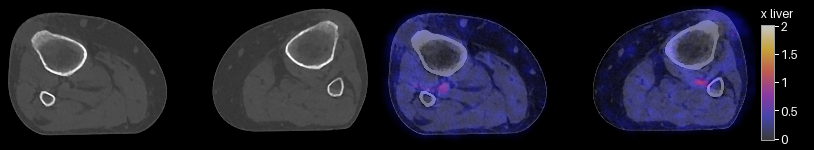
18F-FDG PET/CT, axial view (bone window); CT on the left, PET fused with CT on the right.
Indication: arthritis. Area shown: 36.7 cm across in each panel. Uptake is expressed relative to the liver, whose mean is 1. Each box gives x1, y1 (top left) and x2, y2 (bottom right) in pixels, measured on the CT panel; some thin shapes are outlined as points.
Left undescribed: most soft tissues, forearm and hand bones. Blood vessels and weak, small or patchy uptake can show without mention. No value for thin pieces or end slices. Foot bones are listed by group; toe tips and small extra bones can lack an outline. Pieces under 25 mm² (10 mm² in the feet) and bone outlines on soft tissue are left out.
Lower legs.
Anatomy and uptake:
- Left fibula: x1=327 y1=77 x2=344 y2=96; mean uptake 0.2 times the liver's
- Right fibula: x1=39 y1=90 x2=55 y2=105
- Left tibia: x1=285 y1=18 x2=340 y2=68; mean uptake 0.1 times the liver's
- Right tibia: x1=30 y1=29 x2=86 y2=76; mean uptake 0.1 times the liver's